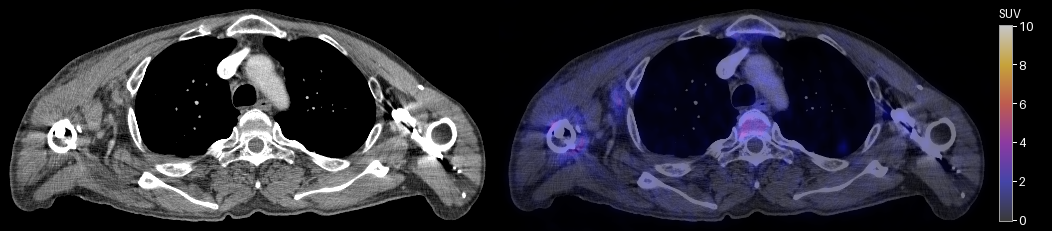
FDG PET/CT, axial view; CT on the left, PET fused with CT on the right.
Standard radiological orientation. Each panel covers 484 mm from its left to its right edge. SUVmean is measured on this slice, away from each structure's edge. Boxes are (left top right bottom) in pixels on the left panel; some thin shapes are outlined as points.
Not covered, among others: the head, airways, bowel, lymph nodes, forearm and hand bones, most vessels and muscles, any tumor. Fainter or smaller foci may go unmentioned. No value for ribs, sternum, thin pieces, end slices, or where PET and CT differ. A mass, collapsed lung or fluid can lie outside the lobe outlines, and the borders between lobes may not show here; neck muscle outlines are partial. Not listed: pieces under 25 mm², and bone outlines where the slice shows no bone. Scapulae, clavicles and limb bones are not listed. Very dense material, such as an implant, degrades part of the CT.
Chest.
| Structure | Location | Uptake |
|---|---|---|
| left upper lobe | (265 38 375 157) | SUVmean 0.3 |
| right upper lobe | (136 38 238 157) | SUVmean 0.4 |
| aorta | (246 58 287 106) | - |
| left deep back muscles | (262 162 299 190) | SUVmean 0.5 |
| right deep back muscles | (214 162 252 194) | SUVmean 0.6 |
| sternum | (227 15 282 36) | - |
| vertebrae (parts of two levels) | (240 108 268 123) and (219 131 293 166) | SUVmean 0.9 |
| right ribs | (180 27 205 40) and (131 58 150 83) and (128 108 141 149) and outline 235,128 238,140 234,145 224,147 217,157 208,153 215,143 227,139 and (157 164 190 175) | - |
| left ribs | (319 34 345 54) and (368 78 382 101) and (365 124 381 150) and outline 276,124 285,138 306,150 349,164 341,169 325,169 302,150 276,141 273,137 | - |
Focal uptake in the chest, near the midline, next to the spine and a right rib, at (239 119 267 135): peak SUV 3.3 in this picture. A focus of increased uptake lies at the level of the chest, 20 cm right of the midline, at (51 121 57 130); peak SUV 2.9 in this picture. A focus of increased uptake lies at the level of the chest, 17 cm right of the midline, at (72 138 84 153); peak SUV 2.8 in this picture. At the edge of a vertebra, degenerative change or muscle can take up FDG; infection, inflammation or a tumor can look the same.